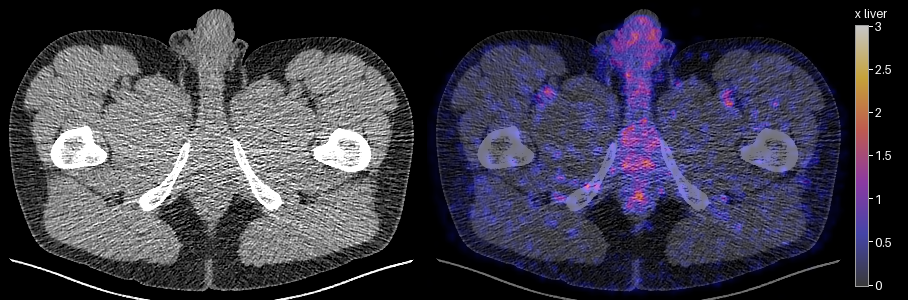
[18F]FDG PET/CT, transverse slice; CT on the left, PET fused with CT on the right.
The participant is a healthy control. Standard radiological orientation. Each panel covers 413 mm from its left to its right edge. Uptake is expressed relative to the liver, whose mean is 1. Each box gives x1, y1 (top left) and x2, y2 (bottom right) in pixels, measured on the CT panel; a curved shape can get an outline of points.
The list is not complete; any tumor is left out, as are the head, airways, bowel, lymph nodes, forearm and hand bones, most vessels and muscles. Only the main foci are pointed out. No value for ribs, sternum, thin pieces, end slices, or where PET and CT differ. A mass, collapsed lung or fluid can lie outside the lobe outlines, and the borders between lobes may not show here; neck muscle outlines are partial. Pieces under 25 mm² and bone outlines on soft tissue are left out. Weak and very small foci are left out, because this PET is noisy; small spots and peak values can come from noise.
The slice passes through the pelvis.
Anatomy and uptake:
Left gluteus maximus: x1=242 y1=183 x2=373 y2=263; about 0.2 x liver
Right gluteus maximus: x1=48 y1=180 x2=178 y2=260; about 0.2 x liver
Left ischiopubic ramus and ischium: outline 231,138 238,141 256,177 281,197 283,202 276,210 268,210 254,196 234,156; about 0.4 x liver
Right ischiopubic ramus and ischium: outline 188,140 189,156 169,194 153,210 142,210 137,201 165,180 173,169 179,150; about 0.4 x liver
Left femur: x1=314 y1=128 x2=371 y2=171; about 0.2 x liver
Right femur: x1=50 y1=125 x2=105 y2=169; about 0.2 x liver